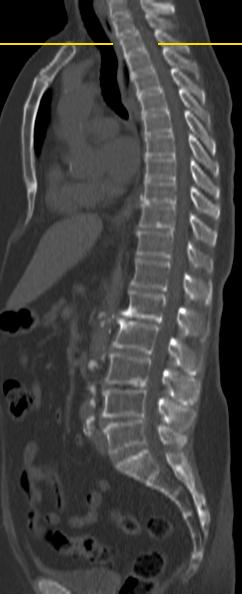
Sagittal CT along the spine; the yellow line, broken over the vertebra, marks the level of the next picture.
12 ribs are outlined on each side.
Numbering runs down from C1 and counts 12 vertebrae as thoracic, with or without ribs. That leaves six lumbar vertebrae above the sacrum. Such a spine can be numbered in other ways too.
The slice is at T3.
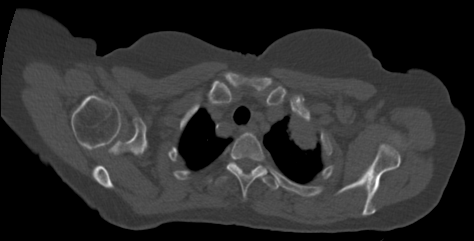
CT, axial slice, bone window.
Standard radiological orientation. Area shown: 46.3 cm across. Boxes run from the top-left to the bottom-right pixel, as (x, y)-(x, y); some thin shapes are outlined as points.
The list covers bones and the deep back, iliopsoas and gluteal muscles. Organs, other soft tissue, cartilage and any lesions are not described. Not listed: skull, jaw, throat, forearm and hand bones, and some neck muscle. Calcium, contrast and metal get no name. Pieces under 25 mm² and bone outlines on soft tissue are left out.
The T3 vertebra is at (231, 133)-(263, 160) and outline (232, 162) (246, 175) (252, 170) (262, 172) (250, 182) (245, 197) (243, 197) (243, 190) (237, 176) (228, 169) (228, 165). Part of T4: (263, 176)-(277, 188) and (254, 165)-(267, 174). Left 1st rib: (292, 96)-(310, 120). Left 2nd rib at (321, 133)-(331, 154). Left 3rd rib: (321, 165)-(333, 178). Left 4th rib: outline (267, 165) (294, 184) (320, 187) (320, 191) (316, 194) (303, 195) (281, 186) (268, 170). Right 1st rib at (180, 104)-(199, 129). Right 2nd rib at (169, 147)-(177, 160). The right 3rd rib is at (174, 170)-(190, 178). Sternum: (224, 73)-(272, 90). The left clavicle is at (266, 85)-(286, 105). Right clavicle at (207, 81)-(231, 103). Left humerus at (388, 137)-(399, 150). The right humerus is at (71, 95)-(120, 149). Left scapula at outline (381, 144) (395, 149) (400, 155) (400, 163) (380, 176) (372, 200) (375, 209) (363, 215) (364, 190) (343, 189) (359, 179). Right scapula at (106, 120)-(146, 156) and (92, 165)-(112, 187). Left deep back muscles: (251, 182)-(279, 206). Right deep back muscles at (208, 176)-(239, 200).